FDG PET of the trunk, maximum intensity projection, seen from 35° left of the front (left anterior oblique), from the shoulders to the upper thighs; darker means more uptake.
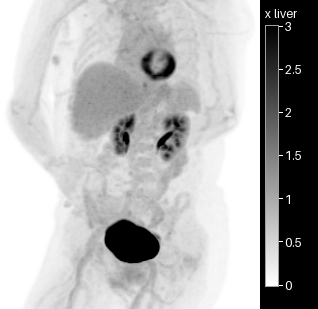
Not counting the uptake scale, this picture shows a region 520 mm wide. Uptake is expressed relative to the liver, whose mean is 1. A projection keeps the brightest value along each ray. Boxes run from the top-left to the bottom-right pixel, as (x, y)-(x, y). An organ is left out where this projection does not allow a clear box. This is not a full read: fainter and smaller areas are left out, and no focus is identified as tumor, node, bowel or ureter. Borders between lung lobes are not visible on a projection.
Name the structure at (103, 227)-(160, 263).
Urinary bladder, peak above 3 times the liver's mean, the top of the scale.
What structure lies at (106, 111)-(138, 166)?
Right kidney, peak above 3 times the liver's mean, the top of the scale.
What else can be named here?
Heart: (111, 46)-(176, 91); peak above 3 times the liver's mean, the top of the scale
Left kidney: (154, 110)-(191, 166); peak above 3 times the liver's mean, the top of the scale
Liver: (70, 64)-(157, 147); projected value about 1.1 x the liver's mean
Spleen: (161, 81)-(202, 117); projected value about 0.9 x the liver's mean
Further areas of uptake project over the abdomen or pelvis at (104, 218)-(155, 245); peak above 3 times the liver's mean, the top of the scale.